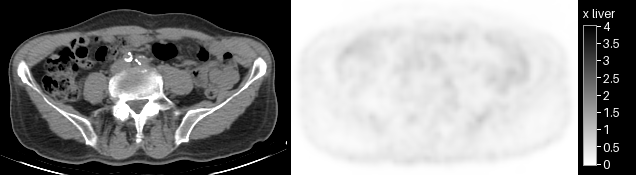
FDG PET/CT, axial slice; left: CT; right: PET, darker meaning more uptake.
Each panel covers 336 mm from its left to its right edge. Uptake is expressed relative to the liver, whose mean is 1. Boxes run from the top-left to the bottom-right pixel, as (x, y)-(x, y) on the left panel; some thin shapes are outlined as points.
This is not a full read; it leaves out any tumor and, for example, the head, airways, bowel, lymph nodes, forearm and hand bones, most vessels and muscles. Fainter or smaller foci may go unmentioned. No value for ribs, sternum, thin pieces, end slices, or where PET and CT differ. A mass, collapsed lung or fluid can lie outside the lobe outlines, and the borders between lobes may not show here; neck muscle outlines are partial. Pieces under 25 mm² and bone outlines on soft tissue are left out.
The slice passes through the pelvis.
The left common iliac artery is at (136, 55)-(147, 64). Right common iliac artery at (123, 52)-(132, 61). Left deep back muscles, (145, 120)-(173, 155), mean uptake 0.3 times the liver's. Right deep back muscles, (98, 122)-(134, 156), mean uptake 0.2 times the liver's. The left gluteus medius is at outline (254, 83) (258, 84) (254, 98) (224, 129) (203, 138) (193, 137) (192, 132) (201, 121) (222, 109), mean uptake 0.3 times the liver's. The right gluteus medius is at outline (28, 89) (71, 123) (80, 134) (79, 140) (55, 131) (33, 103), mean uptake 0.2 times the liver's. Left psoas (162, 67)-(190, 94): mean uptake 0.3 times the liver's. Left iliacus: outline (225, 90) (232, 90) (232, 92) (218, 102) (206, 106) (194, 106) (196, 103) (214, 99) (221, 91). Right psoas (83, 73)-(106, 102): mean uptake 0.2 times the liver's. Right iliacus: (50, 98)-(77, 113). Left ilium, outline (259, 58) (265, 65) (264, 73) (227, 103) (199, 119) (190, 130) (187, 140) (177, 144) (176, 131) (186, 114) (191, 110) (215, 107) (237, 92) (250, 77) (253, 65), mean uptake 0.6 times the liver's. Right ilium, outline (22, 61) (32, 82) (43, 95) (60, 109) (89, 123) (96, 137) (93, 146) (86, 143) (81, 131) (71, 121) (22, 80) (18, 74), mean uptake 0.4 times the liver's. The vertebrae (parts of two levels) are at outline (153, 74) (160, 77) (162, 93) (172, 106) (145, 114) (140, 140) (137, 141) (136, 121) (132, 114) (123, 110) (119, 116) (115, 116) (112, 107) (122, 95) (131, 92) and (109, 77)-(117, 92) and (120, 111)-(127, 119), mean uptake 0.5 times the liver's.